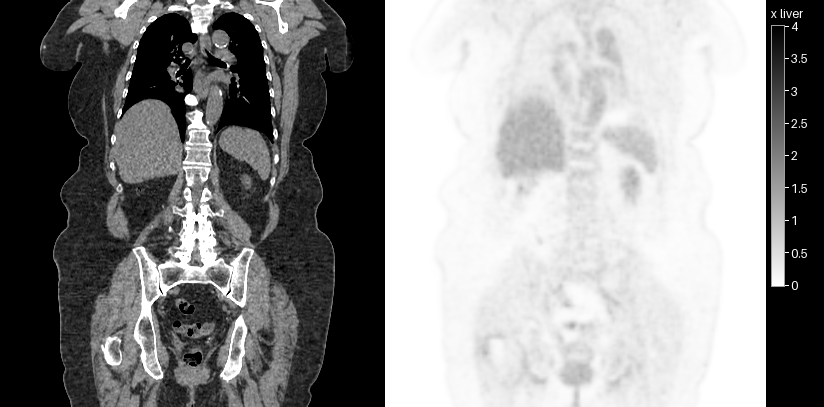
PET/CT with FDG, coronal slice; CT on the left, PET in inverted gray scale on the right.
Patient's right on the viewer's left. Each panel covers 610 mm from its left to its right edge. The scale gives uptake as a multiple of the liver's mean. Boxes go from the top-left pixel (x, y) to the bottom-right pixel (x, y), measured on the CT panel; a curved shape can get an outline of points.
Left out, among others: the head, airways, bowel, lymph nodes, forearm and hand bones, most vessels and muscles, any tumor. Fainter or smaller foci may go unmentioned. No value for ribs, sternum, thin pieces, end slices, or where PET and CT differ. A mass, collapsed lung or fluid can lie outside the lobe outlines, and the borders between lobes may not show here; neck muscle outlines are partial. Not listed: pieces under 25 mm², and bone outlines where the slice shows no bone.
The plane lies in the back part of the trunk.
| Structure | Location | Uptake |
|---|---|---|
| left kidney | (244, 177) to (249, 186) | - |
| liver | (114, 101) to (179, 183) | mean uptake on this slice 1.1 times the whole liver's mean |
| lower lobe of the left lung | (218, 72) to (272, 141) | about 0.3 x liver |
| lower lobe of the right lung | (122, 72) to (191, 141) | about 0.4 x liver |
| middle lobe of the right lung | (132, 66) to (166, 74) | - |
| upper lobe of the left lung | (212, 15) to (264, 74) | about 0.3 x liver |
| upper lobe of the right lung | (134, 15) to (195, 68) | about 0.3 x liver |
| spleen | (219, 129) to (269, 181) | about 0.7 x liver |
| aorta | (206, 85) to (221, 125) and (211, 32) to (228, 49) | about 0.9 x liver |
| pulmonary artery | (217, 50) to (231, 59) | about 1.0 x liver |
| left gluteus maximus | (259, 285) to (295, 406) | about 0.3 x liver |
| right gluteus maximus | (98, 365) to (118, 406) and (94, 294) to (105, 330) | about 0.3 x liver |
| left gluteus medius | (249, 256) to (277, 331) | about 0.3 x liver |
| right gluteus medius | (103, 253) to (137, 337) | about 0.3 x liver |
| right gluteus minimus | (124, 319) to (133, 334) and (135, 299) to (139, 308) | - |
| left psoas muscle | (212, 176) to (217, 186) | - |
| right psoas muscle | (170, 174) to (182, 204) | - |
| left pelvic bone | (220, 313) to (247, 381) | about 0.4 x liver |
| left iliac bone | (227, 247) to (254, 308) | about 0.4 x liver |
| right iliac bone, acetabulum and ischium | (132, 246) to (162, 378) | about 0.4 x liver |
| sacrum | (158, 259) to (233, 295) | about 0.4 x liver |
| right femur | (103, 337) to (121, 365) | about 0.2 x liver |
| left scapula | outline (273, 0) (283, 0) (278, 11) (281, 19) (287, 23) (284, 33) (281, 33) (279, 30) (276, 10) (266, 3) (256, 3) | about 0.3 x liver |
| right scapula | (114, 0) to (137, 18) | about 0.3 x liver |
| vertebrae (parts of 11 levels) | (208, 0) to (216, 2) and (191, 0) to (219, 18) and (195, 19) to (209, 30) and (191, 117) to (204, 128) and (189, 130) to (209, 145) and (185, 148) to (209, 164) and (185, 167) to (208, 185) and (184, 189) to (189, 200) and (202, 189) to (211, 200) and outline (187, 203) (191, 205) (190, 211) (195, 212) (196, 215) (199, 212) (202, 215) (205, 214) (201, 208) (202, 205) (208, 205) (212, 212) (222, 211) (222, 214) (221, 216) (216, 214) (206, 218) (207, 226) (204, 235) (199, 230) (200, 225) (197, 220) (193, 221) (192, 230) (189, 233) (187, 218) (173, 211) (173, 206) (183, 208) and (178, 221) to (214, 245) and (169, 227) to (172, 232) and (169, 239) to (191, 257) and (199, 239) to (222, 257) | about 0.5 x liver |
| right ribs | (168, 6) to (187, 9) and (148, 16) to (154, 21) and (140, 28) to (144, 33) and (133, 41) to (137, 49) and (131, 54) to (134, 62) and (126, 72) to (131, 80) and (123, 89) to (127, 97) and (118, 108) to (121, 118) and (111, 135) to (114, 144) and (110, 163) to (113, 169) and (116, 184) to (121, 191) | - |
| left ribs | (221, 1) to (233, 8) and (245, 13) to (253, 19) and (255, 25) to (260, 31) and (261, 41) to (266, 47) and (265, 56) to (268, 63) and (267, 72) to (270, 80) and (269, 88) to (273, 96) and (271, 107) to (274, 116) and (274, 129) to (277, 140) and (275, 155) to (277, 163) and (271, 177) to (274, 185) | - |